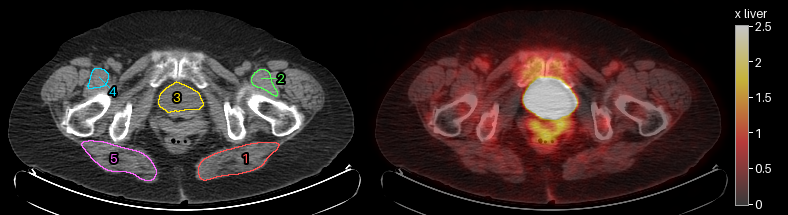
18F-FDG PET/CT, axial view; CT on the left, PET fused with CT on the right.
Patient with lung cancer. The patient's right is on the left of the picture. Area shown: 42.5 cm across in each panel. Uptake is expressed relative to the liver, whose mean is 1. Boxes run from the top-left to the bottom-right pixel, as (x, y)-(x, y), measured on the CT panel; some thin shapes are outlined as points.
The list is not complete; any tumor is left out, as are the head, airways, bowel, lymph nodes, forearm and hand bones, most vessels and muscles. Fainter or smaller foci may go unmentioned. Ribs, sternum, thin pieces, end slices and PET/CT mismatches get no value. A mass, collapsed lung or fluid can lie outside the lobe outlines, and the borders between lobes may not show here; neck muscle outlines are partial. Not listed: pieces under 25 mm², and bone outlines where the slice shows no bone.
Pelvis.
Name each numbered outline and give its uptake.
1: left gluteus maximus, about 0.3 x liver
2: left iliopsoas muscle, about 0.3 x liver
3: bladder, peak above the display maximum of 2.5 x liver
4: right iliopsoas muscle, about 0.3 x liver
5: right gluteus maximus, about 0.4 x liver
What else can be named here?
Left femoral artery: (243, 62)-(250, 69)
Right femoral artery: (107, 58)-(113, 65)
Left femoral vein: (235, 66)-(243, 74)
Right femoral vein: (112, 62)-(120, 70)
Left pubis: (179, 54)-(206, 88); about 1.2 x liver
Left ischium: (224, 102)-(244, 140); about 0.6 x liver
Right pubis: (150, 53)-(176, 87); about 1.3 x liver
Right ischium: (109, 104)-(130, 141); about 0.6 x liver
Left femur: (248, 94)-(301, 135); about 0.2 x liver
Right femur: (63, 92)-(110, 135); about 0.3 x liver